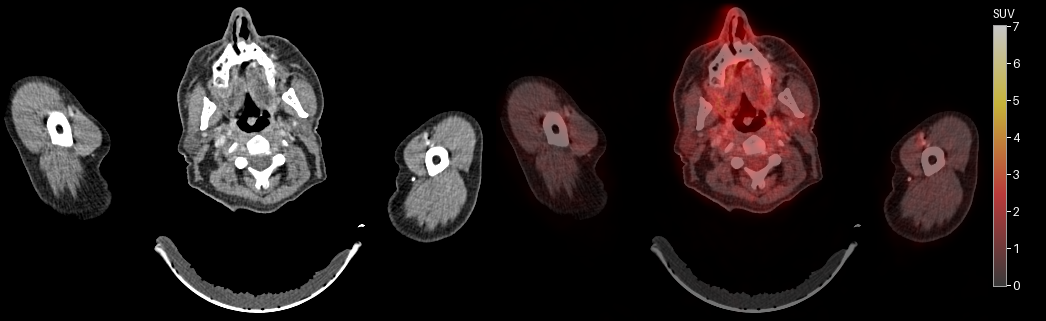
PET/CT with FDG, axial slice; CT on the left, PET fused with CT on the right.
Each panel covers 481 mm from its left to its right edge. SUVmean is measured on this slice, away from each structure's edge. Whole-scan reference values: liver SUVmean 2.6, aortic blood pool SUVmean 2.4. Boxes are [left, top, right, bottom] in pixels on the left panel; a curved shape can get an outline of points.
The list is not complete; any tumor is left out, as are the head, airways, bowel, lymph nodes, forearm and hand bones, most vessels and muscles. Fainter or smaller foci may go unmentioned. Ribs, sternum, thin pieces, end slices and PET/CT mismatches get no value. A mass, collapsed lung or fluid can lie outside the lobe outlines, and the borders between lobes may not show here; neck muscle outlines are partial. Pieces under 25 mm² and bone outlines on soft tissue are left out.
Level of the upper cervical spine.
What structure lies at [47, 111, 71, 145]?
Right humerus, SUVmean 0.5.
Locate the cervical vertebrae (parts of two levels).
At [248, 135, 268, 153] and [229, 144, 236, 151] and outline 275,155 282,155 283,162 271,169 267,178 268,186 260,185 257,188 255,186 257,178 249,167 257,172 262,172 274,163 and [235, 158, 247, 168].
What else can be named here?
Left humerus: [426, 145, 448, 175]; SUVmean 0.6